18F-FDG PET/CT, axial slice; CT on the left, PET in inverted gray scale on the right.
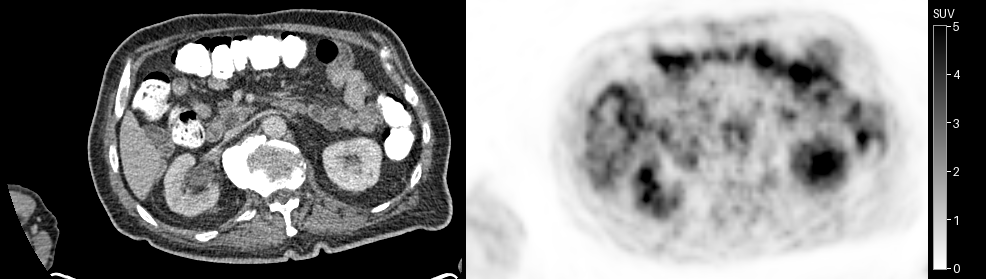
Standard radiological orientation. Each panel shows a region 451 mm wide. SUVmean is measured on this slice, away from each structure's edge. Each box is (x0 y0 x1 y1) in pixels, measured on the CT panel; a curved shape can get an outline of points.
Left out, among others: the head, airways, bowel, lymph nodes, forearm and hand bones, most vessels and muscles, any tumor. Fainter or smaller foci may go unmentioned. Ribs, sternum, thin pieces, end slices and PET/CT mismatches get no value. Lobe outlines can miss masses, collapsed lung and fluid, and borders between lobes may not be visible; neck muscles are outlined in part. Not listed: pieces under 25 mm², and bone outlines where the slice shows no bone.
Abdominal level.
[{"structure": "gallbladder", "location": "(146 127 159 137)"}, {"structure": "left kidney", "location": "(322 137 381 189)", "uptake": "SUVmean 4.0"}, {"structure": "right kidney", "location": "(163 154 218 216)", "uptake": "SUVmean 3.5"}, {"structure": "liver", "location": "(119 110 161 199)", "uptake": "SUVmean 2.6"}, {"structure": "pancreas", "location": "(214 103 244 126)", "uptake": "SUVmean 1.8"}, {"structure": "aorta", "location": "(262 115 286 137)", "uptake": "SUVmean 3.0"}, {"structure": "inferior vena cava", "location": "(225 126 241 139)"}, {"structure": "left deep back muscles", "location": "(294 201 358 233)", "uptake": "SUVmean 0.9"}, {"structure": "right deep back muscles", "location": "(227 215 282 245)", "uptake": "SUVmean 0.9"}, {"structure": "left psoas", "location": "(310 170 313 182)"}, {"structure": "vertebrae (parts of two levels)", "location": "(270 142 296 151) and outline 242,158 250,177 262,174 268,183 273,183 290,180 297,170 301,170 301,183 295,188 282,186 263,196 242,182 and outline 293,200 298,200 298,203 289,212 289,219 290,226 296,231 290,236 287,233 287,223 282,212 271,210 271,204 276,203 282,206"}, {"structure": "right ribs", "location": "(116 90 121 114) and (110 146 116 169) and (137 204 155 223) and (196 232 216 240)"}, {"structure": "left ribs", "location": "(405 84 416 103) and (424 123 429 140) and (411 164 419 185) and (373 203 389 211)"}]
Increased uptake in or close to the left kidney lies at (342 150 375 180); peak above SUV 5, the top of the scale. Increased uptake in or close to the right kidney lies at (173 168 191 202); peak above SUV 5, the top of the scale.
There is increased uptake outside the named organs at (289 48 360 87), (190 55 225 70), (391 131 401 145) and (353 94 359 99) (highest among them: peak above SUV 5, the top of the scale). Uptake is also increased at (153 113 159 124) and (151 89 157 96) (highest among them: peak SUV 4.9 in this picture).